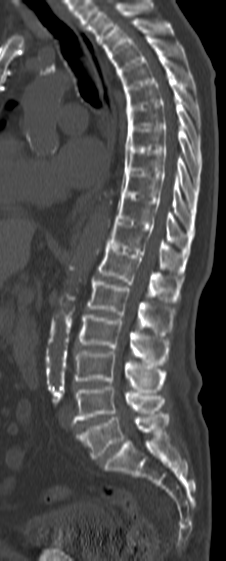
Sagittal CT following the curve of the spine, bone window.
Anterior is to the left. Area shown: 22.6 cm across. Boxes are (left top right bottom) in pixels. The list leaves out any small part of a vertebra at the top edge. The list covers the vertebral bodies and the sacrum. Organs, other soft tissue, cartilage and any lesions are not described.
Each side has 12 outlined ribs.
Levels are numbered from the top of the neck down, with 7 cervical, then 12 thoracic (whether or not they carry ribs), then lumbar. Counted this way, this spine has six lumbar vertebrae, the last being L6. Other ways of numbering can give other names.
The vertebral bodies shown are:
- T1: (75 1 96 22) (only partly shown)
- T2: (89 14 111 35)
- T3: (103 29 124 52)
- T4: (112 45 139 69)
- T5: (120 62 152 89)
- T6: (126 82 159 107)
- T7: (128 106 164 128)
- T8: (129 129 164 150)
- T9: (130 150 164 173)
- T10: (125 174 161 198)
- T11: (119 195 157 226)
- T12: (111 223 150 251)
- L1: (101 248 139 281)
- L2: (90 282 127 312)
- L3: (80 315 119 344)
- L4: (77 351 113 380)
- L5: (76 387 113 419)
- L6: (83 419 122 455)
- Sacrum and coccyx: (104 438 195 545)